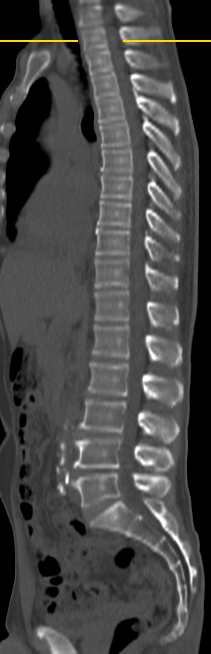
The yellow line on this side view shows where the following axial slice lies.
The slice is at T2.
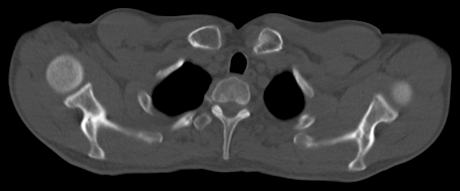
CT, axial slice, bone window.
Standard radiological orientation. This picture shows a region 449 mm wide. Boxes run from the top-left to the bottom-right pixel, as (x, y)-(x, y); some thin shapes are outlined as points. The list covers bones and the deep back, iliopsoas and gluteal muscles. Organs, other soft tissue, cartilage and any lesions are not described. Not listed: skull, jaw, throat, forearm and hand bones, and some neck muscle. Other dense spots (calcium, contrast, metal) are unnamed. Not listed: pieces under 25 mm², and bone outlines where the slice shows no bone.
The T2 vertebra is at (212, 76)-(250, 105) and outline (212, 110) (222, 112) (229, 118) (240, 110) (248, 112) (247, 117) (239, 120) (231, 132) (227, 159) (223, 159) (223, 123). Part of T3 at (194, 113)-(210, 128) and (212, 106)-(221, 111). Left rib 1 at (292, 69)-(313, 97). Left rib 2: (294, 115)-(315, 128). The right rib 1 is at (155, 60)-(184, 79). The right rib 2 is at (139, 92)-(150, 112). Right rib 3 at (174, 111)-(195, 129) and (206, 96)-(211, 103). Left clavicle at (253, 28)-(282, 54). Right clavicle at (187, 25)-(220, 50). The left humerus is at (391, 82)-(411, 105). The right humerus is at (46, 54)-(84, 95). Left scapula: outline (381, 92) (393, 101) (397, 115) (390, 123) (381, 122) (375, 126) (373, 144) (363, 159) (364, 169) (347, 169) (356, 152) (350, 143) (314, 149) (302, 148) (301, 144) (293, 142) (299, 131) (294, 128) (297, 124) (309, 125) (305, 132) (316, 142) (355, 128) (373, 97). Right scapula at outline (84, 81) (91, 84) (108, 120) (128, 132) (159, 136) (160, 140) (148, 143) (120, 131) (103, 130) (98, 135) (98, 142) (105, 158) (90, 156) (90, 143) (80, 127) (83, 114) (63, 101) (65, 94). The left paraspinal muscles are at (234, 124)-(265, 156). Right paraspinal muscles at (191, 121)-(221, 151).